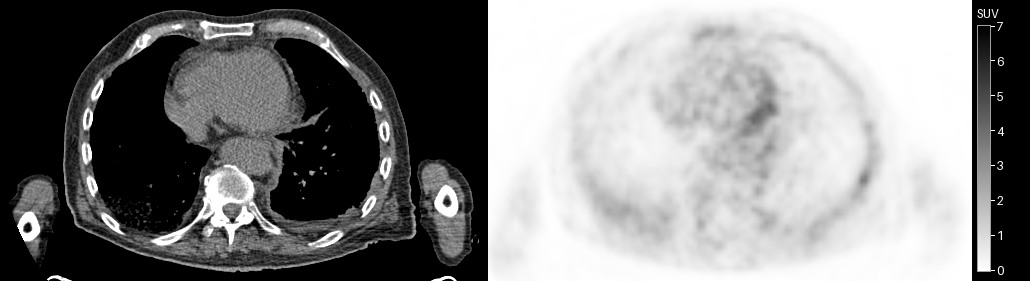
PET/CT with FDG, axial slice; left: CT; right: PET, darker meaning more uptake.
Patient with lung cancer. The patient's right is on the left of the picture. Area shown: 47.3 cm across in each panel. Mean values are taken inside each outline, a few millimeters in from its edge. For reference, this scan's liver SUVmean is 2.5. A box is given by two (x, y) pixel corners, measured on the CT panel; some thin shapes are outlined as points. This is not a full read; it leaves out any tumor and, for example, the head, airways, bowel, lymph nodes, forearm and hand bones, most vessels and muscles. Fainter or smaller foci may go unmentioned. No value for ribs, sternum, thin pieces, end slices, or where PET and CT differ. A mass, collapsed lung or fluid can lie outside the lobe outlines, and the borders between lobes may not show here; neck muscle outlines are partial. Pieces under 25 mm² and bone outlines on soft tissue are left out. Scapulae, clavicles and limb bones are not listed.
Chest.
Left lower lobe, (271, 100)-(377, 231), SUVmean about 0.7, well below the liver. Right lower lobe, (91, 95)-(208, 232) and (120, 215)-(151, 232), SUVmean about 0.7, well below the liver. Right middle lobe (98, 36)-(194, 106): SUVmean about 0.6, well below the liver. Left upper lobe (277, 39)-(365, 120): SUVmean about 0.6, well below the liver. Myocardium, outline (255, 47) (279, 55) (290, 78) (290, 97) (284, 117) (273, 128) (260, 131) (251, 131) (238, 124) (250, 126) (264, 121) (280, 99) (280, 69) (267, 55) (255, 55) (242, 67) (227, 109) (233, 122) (218, 111) (220, 96) (232, 67), SUVmean about 2.5, similar to the liver. The right atrium is at (163, 86)-(214, 139), SUVmean about 1.5, below the liver. Left ventricle (228, 56)-(280, 125): SUVmean about 1.9, below the liver. The right ventricle is at (181, 49)-(250, 109), SUVmean about 1.4, below the liver. Aorta (220, 138)-(273, 174): SUVmean about 1.9, below the liver. Inferior vena cava: (191, 135)-(207, 142). The left deep back muscles are at (235, 229)-(291, 252), SUVmean about 0.9. The right deep back muscles are at (178, 232)-(225, 254), SUVmean about 1.0. The sternum is at (206, 22)-(253, 37). Vertebrae (parts of two levels) at outline (218, 172) (219, 186) (224, 194) (239, 202) (226, 202) (221, 206) (220, 211) (227, 222) (214, 226) (205, 236) (203, 229) (215, 214) (205, 178) and (245, 176)-(251, 186) and (235, 206)-(250, 220) and (220, 218)-(251, 243). Right ribs: (134, 33)-(150, 51) and (92, 80)-(102, 99) and (84, 107)-(91, 128) and (83, 143)-(91, 162) and (88, 176)-(96, 195) and (198, 202)-(212, 219) and (101, 213)-(120, 232) and (151, 228)-(188, 245). The left ribs are at (316, 33)-(347, 65) and (371, 90)-(381, 108) and (380, 121)-(388, 140) and (382, 156)-(390, 177) and (363, 195)-(376, 216) and (251, 204)-(280, 234) and (309, 230)-(342, 246).